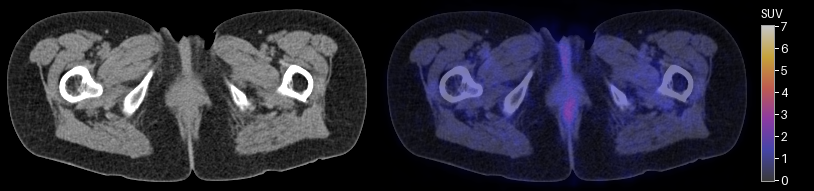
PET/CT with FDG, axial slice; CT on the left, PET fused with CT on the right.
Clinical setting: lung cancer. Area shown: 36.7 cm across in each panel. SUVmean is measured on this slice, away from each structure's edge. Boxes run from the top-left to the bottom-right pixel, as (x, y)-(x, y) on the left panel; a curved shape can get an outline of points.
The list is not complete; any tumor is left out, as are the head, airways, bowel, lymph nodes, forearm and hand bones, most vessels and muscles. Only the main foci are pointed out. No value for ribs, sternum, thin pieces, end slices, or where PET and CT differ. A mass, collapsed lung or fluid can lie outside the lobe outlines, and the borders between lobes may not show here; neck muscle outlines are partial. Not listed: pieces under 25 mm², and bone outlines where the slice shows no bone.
Pelvic level.
Left gluteus maximus, (237, 107)-(324, 152), SUVmean about 0.6. Right gluteus maximus, (54, 110)-(148, 154), SUVmean about 0.6. Left ischium at (227, 83)-(249, 110). Right ischium (124, 71)-(151, 113): SUVmean about 0.7. Left femur, (276, 65)-(312, 101), SUVmean about 0.8. Right femur (59, 66)-(102, 102): SUVmean about 0.8.